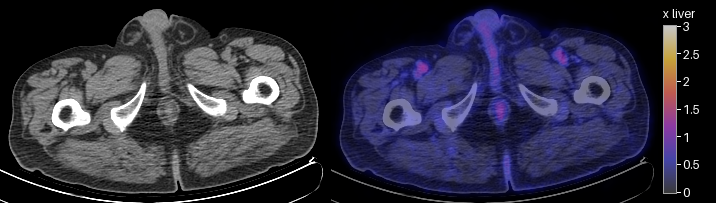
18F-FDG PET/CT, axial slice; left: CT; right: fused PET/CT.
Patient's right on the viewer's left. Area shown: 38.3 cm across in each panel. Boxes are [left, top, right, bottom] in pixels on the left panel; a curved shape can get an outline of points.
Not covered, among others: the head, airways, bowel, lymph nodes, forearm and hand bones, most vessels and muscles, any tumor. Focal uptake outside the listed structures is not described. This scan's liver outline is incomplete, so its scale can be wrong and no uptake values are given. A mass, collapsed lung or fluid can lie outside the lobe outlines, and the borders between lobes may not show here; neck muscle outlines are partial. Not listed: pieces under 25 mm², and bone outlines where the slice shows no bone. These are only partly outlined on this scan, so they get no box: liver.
Pelvis.
[{"structure": "left gluteus maximus", "location": "[189, 121, 291, 174]"}, {"structure": "right gluteus maximus", "location": "[52, 138, 160, 181]"}, {"structure": "right iliopsoas", "location": "[72, 91, 76, 96]"}, {"structure": "left inferior pubic (ischiopubic) ramus and ischium", "location": "[187, 84, 226, 116]"}, {"structure": "right inferior pubic (ischiopubic) ramus and ischium", "location": "[111, 83, 145, 130]"}, {"structure": "left femur", "location": "[243, 76, 278, 104]"}, {"structure": "right femur", "location": "[52, 98, 90, 130]"}]